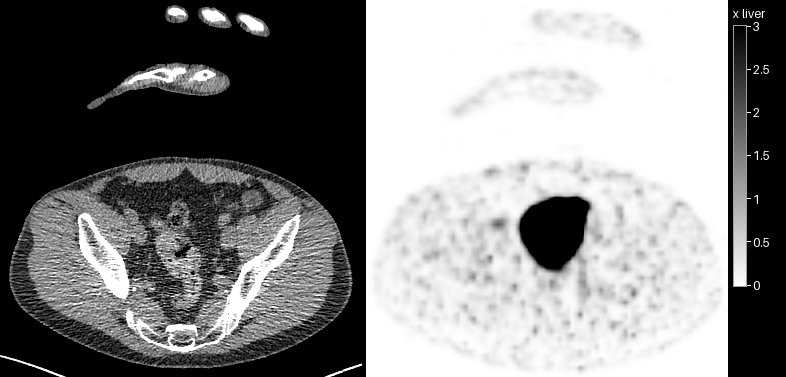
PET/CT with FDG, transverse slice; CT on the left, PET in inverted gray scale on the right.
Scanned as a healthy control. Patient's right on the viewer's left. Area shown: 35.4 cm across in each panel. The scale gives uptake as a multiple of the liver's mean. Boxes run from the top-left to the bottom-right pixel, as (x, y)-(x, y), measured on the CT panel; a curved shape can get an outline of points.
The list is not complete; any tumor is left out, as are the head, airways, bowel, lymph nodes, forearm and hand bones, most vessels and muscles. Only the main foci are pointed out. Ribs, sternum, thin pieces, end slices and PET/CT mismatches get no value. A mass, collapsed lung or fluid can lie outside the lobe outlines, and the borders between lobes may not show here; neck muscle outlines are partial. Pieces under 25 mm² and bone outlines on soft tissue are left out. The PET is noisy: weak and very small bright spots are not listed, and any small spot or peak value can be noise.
The slice passes through the pelvis.
| Structure | Location | Uptake |
|---|---|---|
| left iliac artery | (218, 214)-(230, 226) | - |
| right iliac artery | (124, 207)-(137, 222) | - |
| left iliac vein | (220, 226)-(234, 249) | - |
| right iliac vein | (132, 221)-(147, 243) | - |
| left gluteus maximus | outline (315, 287) (320, 287) (322, 297) (310, 314) (236, 348) (226, 348) (226, 341) (257, 318) (287, 306) | mean uptake 0.2 times the liver's |
| right gluteus maximus | outline (38, 281) (66, 287) (103, 307) (133, 331) (145, 346) (142, 350) (132, 348) (96, 326) (58, 310) (40, 293) | mean uptake 0.2 times the liver's |
| left gluteus medius | outline (320, 220) (327, 221) (331, 229) (328, 273) (324, 282) (273, 305) (257, 308) (275, 281) (305, 256) | mean uptake 0.3 times the liver's |
| right gluteus medius | (31, 212)-(83, 288) | mean uptake 0.2 times the liver's |
| left gluteus minimus | outline (306, 220) (313, 220) (316, 228) (304, 256) (284, 273) (272, 277) (272, 269) (291, 253) (298, 229) | mean uptake 0.2 times the liver's |
| right gluteus minimus | outline (60, 210) (70, 214) (80, 253) (94, 267) (102, 283) (78, 268) (64, 251) (57, 228) | mean uptake 0.4 times the liver's |
| left iliopsoas | (235, 200)-(296, 257) | mean uptake 0.3 times the liver's |
| right iliopsoas | (72, 195)-(130, 249) | mean uptake 0.4 times the liver's |
| left ilium | outline (295, 215) (299, 215) (299, 225) (290, 253) (263, 277) (237, 325) (228, 333) (229, 295) (240, 276) (241, 267) (260, 254) (283, 224) | mean uptake 0.4 times the liver's |
| right ilium | (78, 214)-(130, 299) and (126, 311)-(133, 322) | mean uptake 0.5 times the liver's |
| sacrum | (137, 304)-(227, 351) | mean uptake 0.2 times the liver's |
There is increased uptake at (153, 196)-(223, 270) (peak above 3 times the liver's mean, the top of the scale).